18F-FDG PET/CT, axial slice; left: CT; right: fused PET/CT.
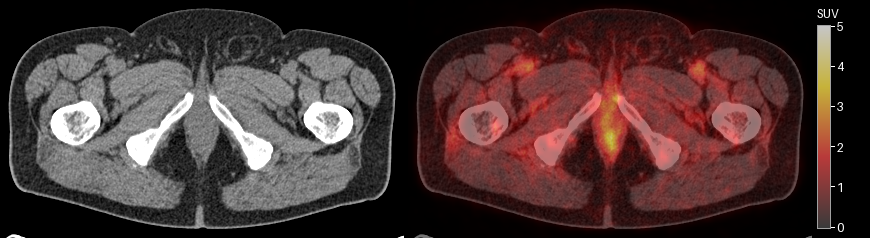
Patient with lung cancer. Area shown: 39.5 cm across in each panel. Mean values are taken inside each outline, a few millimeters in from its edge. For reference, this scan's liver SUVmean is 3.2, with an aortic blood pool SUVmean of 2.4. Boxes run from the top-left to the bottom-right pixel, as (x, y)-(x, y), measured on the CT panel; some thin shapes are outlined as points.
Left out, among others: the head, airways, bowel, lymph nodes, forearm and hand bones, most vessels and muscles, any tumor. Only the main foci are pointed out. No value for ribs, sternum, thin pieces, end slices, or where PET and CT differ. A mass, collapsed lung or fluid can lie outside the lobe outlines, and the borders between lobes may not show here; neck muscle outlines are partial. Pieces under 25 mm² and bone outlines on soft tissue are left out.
The slice passes through the pelvis.
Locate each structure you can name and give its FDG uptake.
| Structure | Location | Uptake |
|---|---|---|
| left gluteus maximus | (225, 151)-(356, 210) | mean SUV 0.7 |
| right gluteus maximus | (42, 146)-(179, 207) | mean SUV 0.7 |
| left iliopsoas muscle | (301, 82)-(318, 104) | mean SUV 1.0 |
| right iliopsoas muscle | (82, 77)-(102, 101) | mean SUV 1.0 |
| left ischium and pubis | outline (210, 94) (245, 132) (272, 146) (269, 159) (261, 167) (251, 168) (248, 164) (244, 149) (211, 108) | mean SUV 1.2 |
| right ischiopubic ramus and ischium | outline (188, 92) (192, 94) (189, 108) (161, 134) (146, 164) (137, 164) (128, 151) (130, 137) (158, 128) | mean SUV 1.3 |
| left femur | (304, 102)-(352, 143) | mean SUV 1.0 |
| right femur | (50, 101)-(99, 145) | mean SUV 0.9 |